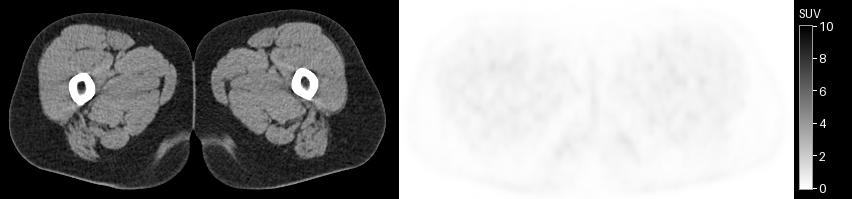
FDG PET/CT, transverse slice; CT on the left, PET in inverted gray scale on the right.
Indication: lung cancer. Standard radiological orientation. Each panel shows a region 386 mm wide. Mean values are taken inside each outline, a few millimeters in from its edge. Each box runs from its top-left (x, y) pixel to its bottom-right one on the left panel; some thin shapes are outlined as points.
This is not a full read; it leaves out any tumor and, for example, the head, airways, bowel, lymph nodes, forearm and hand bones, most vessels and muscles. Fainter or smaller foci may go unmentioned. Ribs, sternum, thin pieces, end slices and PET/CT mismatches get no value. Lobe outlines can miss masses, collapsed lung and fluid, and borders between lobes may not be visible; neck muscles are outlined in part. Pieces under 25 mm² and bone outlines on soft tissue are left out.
Level of the upper thighs, below the pelvic bones.
On this slice:
Left gluteus maximus: (299, 119) to (325, 153); SUVmean 0.4
Right gluteus maximus: (73, 131) to (89, 148)
Left femur: (291, 68) to (317, 99); SUVmean 0.6
Right femur: (69, 73) to (94, 104); SUVmean 0.5